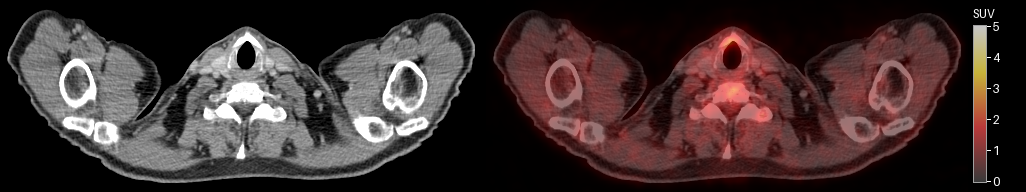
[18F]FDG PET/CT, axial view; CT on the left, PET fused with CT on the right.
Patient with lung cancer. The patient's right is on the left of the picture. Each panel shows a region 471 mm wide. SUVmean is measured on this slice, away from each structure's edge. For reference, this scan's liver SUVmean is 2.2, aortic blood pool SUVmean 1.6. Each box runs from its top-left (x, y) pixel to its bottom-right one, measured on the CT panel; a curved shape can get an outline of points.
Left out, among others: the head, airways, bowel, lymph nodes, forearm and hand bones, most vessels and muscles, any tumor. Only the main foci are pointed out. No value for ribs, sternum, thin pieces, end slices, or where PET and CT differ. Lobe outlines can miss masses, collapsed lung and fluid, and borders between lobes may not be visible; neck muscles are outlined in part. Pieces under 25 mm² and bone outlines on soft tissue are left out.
Level of the lower cervical spine.
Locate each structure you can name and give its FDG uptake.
Anatomy and uptake:
Left thyroid lobe: (265, 57) to (273, 68)
Right thyroid lobe: (212, 56) to (228, 76)
Left deep back muscles (part): (250, 122) to (283, 154); SUVmean about 0.9
Right deep back muscles (part): (205, 122) to (236, 150); SUVmean about 0.8
Left clavicle: (355, 117) to (392, 141); SUVmean about 0.6
Right clavicle: (94, 122) to (117, 142); SUVmean about 0.6
Left humerus: (383, 60) to (426, 114); SUVmean about 0.6
Right humerus: (60, 58) to (95, 107); SUVmean about 0.8
Left scapula: (393, 114) to (426, 134); SUVmean about 0.5
Right scapula: (64, 112) to (95, 134); SUVmean about 0.6
Vertebrae (parts of two levels): (210, 84) to (279, 101) and (217, 104) to (239, 121) and (259, 105) to (286, 121) and (251, 108) to (267, 120) and (204, 108) to (218, 118) and (237, 145) to (243, 157); SUVmean about 1.8